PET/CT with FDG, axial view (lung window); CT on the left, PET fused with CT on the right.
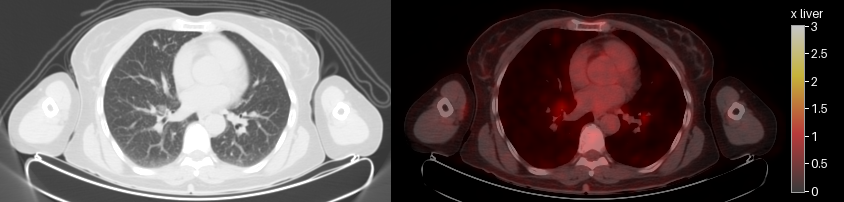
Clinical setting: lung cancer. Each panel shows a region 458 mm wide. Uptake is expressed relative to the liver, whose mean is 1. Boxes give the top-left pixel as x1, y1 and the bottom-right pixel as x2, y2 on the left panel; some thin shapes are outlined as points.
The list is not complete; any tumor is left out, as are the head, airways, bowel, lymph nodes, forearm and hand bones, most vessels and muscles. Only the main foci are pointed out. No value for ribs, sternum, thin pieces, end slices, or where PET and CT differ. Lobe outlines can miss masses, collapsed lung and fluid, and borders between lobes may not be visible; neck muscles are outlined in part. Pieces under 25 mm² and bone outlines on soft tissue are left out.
Thoracic level.
Structures:
- Left lower lobe: x1=211 y1=94 x2=290 y2=166; mean uptake 0.3 times the liver's
- Right lower lobe: x1=103 y1=90 x2=197 y2=167; mean uptake 0.3 times the liver's
- Right middle lobe: x1=104 y1=40 x2=185 y2=101; mean uptake 0.3 times the liver's
- Left upper lobe: outline 223,30 237,32 260,50 274,64 288,94 277,94 275,97 262,98 249,104 235,104 248,87 248,67 239,48 222,34; mean uptake 0.3 times the liver's
- Right upper lobe: x1=134 y1=29 x2=199 y2=43
- Myocardium: x1=225 y1=71 x2=231 y2=79
- Left atrium: x1=183 y1=85 x2=228 y2=111; mean uptake 0.7 times the liver's
- Right atrium: x1=172 y1=48 x2=191 y2=86; mean uptake 0.7 times the liver's
- Right ventricle: x1=209 y1=42 x2=238 y2=70; mean uptake 0.7 times the liver's
- Aorta: x1=193 y1=58 x2=217 y2=83 and x1=206 y1=114 x2=225 y2=134; mean uptake 0.7 times the liver's
- Left deep back muscles: x1=201 y1=167 x2=231 y2=180; mean uptake 0.3 times the liver's
- Right deep back muscles: x1=166 y1=166 x2=192 y2=180; mean uptake 0.3 times the liver's
- Left humerus: x1=333 y1=102 x2=349 y2=119
- Right humerus: x1=43 y1=98 x2=57 y2=116
- Sternum: x1=179 y1=21 x2=208 y2=30
- Vertebra: x1=184 y1=128 x2=209 y2=153 and x1=182 y1=159 x2=211 y2=168
- Right ribs: x1=102 y1=69 x2=110 y2=86 and x1=98 y1=98 x2=102 y2=114 and x1=102 y1=121 x2=108 y2=136 and x1=112 y1=142 x2=123 y2=159 and x1=134 y1=168 x2=153 y2=174
- Left ribs: x1=275 y1=63 x2=285 y2=78 and x1=289 y1=88 x2=295 y2=102 and x1=289 y1=112 x2=294 y2=125 and x1=276 y1=134 x2=284 y2=149 and x1=243 y1=162 x2=263 y2=172